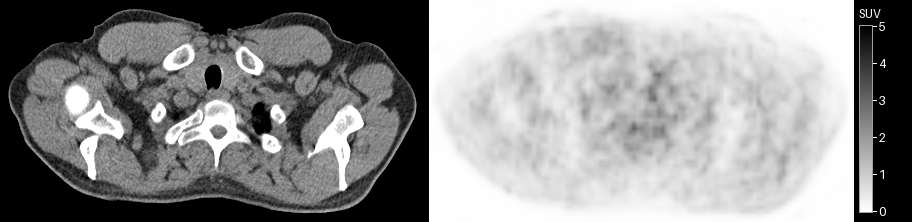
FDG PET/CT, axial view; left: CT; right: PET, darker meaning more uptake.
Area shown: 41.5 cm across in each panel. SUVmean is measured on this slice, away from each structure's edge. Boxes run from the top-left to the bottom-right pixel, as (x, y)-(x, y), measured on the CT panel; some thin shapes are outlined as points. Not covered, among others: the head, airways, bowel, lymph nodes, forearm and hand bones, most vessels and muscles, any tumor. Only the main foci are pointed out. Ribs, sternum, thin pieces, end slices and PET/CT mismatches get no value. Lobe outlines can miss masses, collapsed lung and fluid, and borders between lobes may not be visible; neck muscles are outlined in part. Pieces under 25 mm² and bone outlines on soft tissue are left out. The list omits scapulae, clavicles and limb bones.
Level of the thoracic inlet.
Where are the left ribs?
At (271, 106)-(284, 122) and (260, 133)-(280, 151).
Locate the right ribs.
At (152, 104)-(165, 122) and outline (198, 111) (200, 113) (198, 121) (186, 127) (173, 142) (166, 140) (166, 135) (172, 127) (187, 120).
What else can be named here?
Left deep back muscles: (222, 144)-(256, 176); SUVmean about 0.9
Vertebrae (parts of two levels): (205, 101)-(217, 108) and outline (229, 106) (233, 109) (234, 126) (248, 136) (250, 143) (232, 140) (222, 147) (216, 163) (214, 149) (204, 137) (189, 140) (184, 145) (178, 143) (183, 132) (201, 126) (206, 116) (213, 118) (224, 113); SUVmean about 1.9
Right deep back muscles: (180, 141)-(211, 172); SUVmean about 1.3